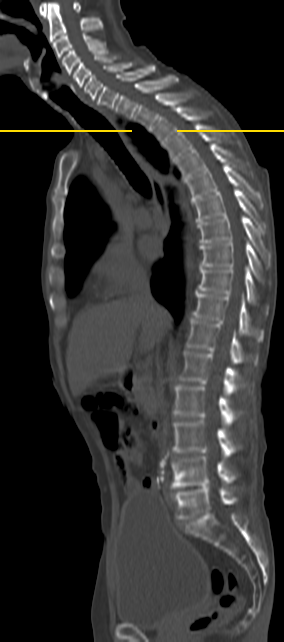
The yellow line on this side view shows where the following axial slice lies.
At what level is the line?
The line runs through the body of T3.
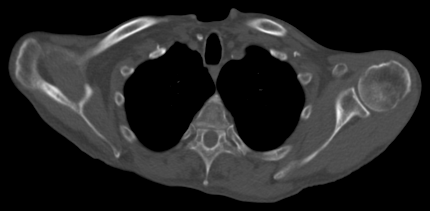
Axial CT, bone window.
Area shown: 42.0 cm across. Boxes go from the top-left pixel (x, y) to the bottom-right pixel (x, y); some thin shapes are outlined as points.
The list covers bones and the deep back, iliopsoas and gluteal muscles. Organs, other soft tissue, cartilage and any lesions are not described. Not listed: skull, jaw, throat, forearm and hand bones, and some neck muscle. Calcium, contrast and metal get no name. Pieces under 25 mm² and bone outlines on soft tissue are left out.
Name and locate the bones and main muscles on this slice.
| Structure | Location |
|---|---|
| part of T2 | (211, 93) to (219, 100) |
| T3 vertebra | (195, 100) to (228, 128) |
| part of T4 | outline (197, 129) (207, 129) (202, 135) (206, 147) (217, 143) (215, 130) (224, 130) (225, 139) (236, 147) (239, 155) (218, 152) (206, 172) (200, 153) (193, 148) (185, 149) (197, 134) |
| left 1st rib | (271, 49) to (287, 59) |
| left 2nd rib | (298, 73) to (311, 85) |
| left 3rd rib | (302, 104) to (311, 119) |
| left 4th rib | (254, 146) to (291, 160) and (227, 124) to (249, 153) |
| right 1st rib | (149, 46) to (165, 57) |
| right 2nd rib | (120, 66) to (133, 77) |
| right 3rd rib | (115, 92) to (124, 105) |
| right 4th rib | (120, 126) to (136, 142) and (183, 124) to (194, 138) |
| left clavicle | (246, 18) to (287, 37) |
| right clavicle | outline (142, 17) (162, 20) (128, 35) (85, 62) (64, 63) (46, 54) (49, 47) (83, 51) (122, 25) |
| left humerus | (357, 60) to (410, 111) |
| left scapula | outline (340, 85) (355, 87) (369, 115) (352, 118) (313, 158) (298, 167) (296, 165) (282, 177) (276, 177) (276, 173) (289, 162) (304, 158) (329, 137) (335, 125) (333, 98) and (334, 65) to (345, 76) |
| right scapula | outline (27, 40) (33, 40) (45, 52) (36, 64) (43, 80) (74, 100) (81, 95) (85, 83) (91, 87) (93, 94) (84, 105) (84, 112) (119, 152) (118, 156) (114, 155) (111, 145) (77, 114) (20, 79) (16, 73) (17, 59) and (75, 63) to (84, 69) |
| left deep back muscles | (214, 153) to (241, 177) |
| right deep back muscles | (174, 152) to (202, 176) |